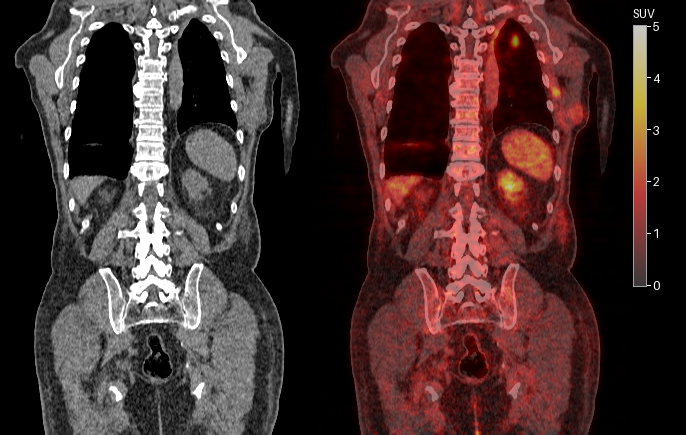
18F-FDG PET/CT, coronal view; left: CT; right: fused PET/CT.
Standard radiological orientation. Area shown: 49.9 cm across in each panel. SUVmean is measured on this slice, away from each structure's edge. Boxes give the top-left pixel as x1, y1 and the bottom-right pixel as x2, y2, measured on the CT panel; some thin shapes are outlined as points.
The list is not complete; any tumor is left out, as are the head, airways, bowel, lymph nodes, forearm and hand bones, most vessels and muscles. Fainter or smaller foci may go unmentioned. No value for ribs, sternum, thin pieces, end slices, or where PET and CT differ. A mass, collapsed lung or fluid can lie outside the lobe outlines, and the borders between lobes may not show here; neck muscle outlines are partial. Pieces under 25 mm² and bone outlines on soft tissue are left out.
The plane lies in the back part of the trunk.
| Structure | Location | Uptake |
|---|---|---|
| left kidney | x1=181 y1=169 x2=207 y2=200 | SUVmean 3.1, above the liver |
| right kidney | x1=98 y1=189 x2=106 y2=194 | - |
| liver | x1=71 y1=176 x2=103 y2=203 | SUVmean 2.1 |
| left lower lobe | x1=178 y1=19 x2=236 y2=132 | SUVmean 0.5, well below the liver |
| right lower lobe | x1=68 y1=51 x2=134 y2=177 | SUVmean 0.4, well below the liver |
| right upper lobe | x1=85 y1=22 x2=131 y2=65 | SUVmean 0.5, well below the liver |
| spleen | x1=185 y1=129 x2=237 y2=181 | SUVmean 2.2, similar to the liver |
| aorta | x1=168 y1=51 x2=183 y2=111 | SUVmean 1.7, below the liver |
| left deep back muscles | x1=171 y1=234 x2=195 y2=263 and x1=157 y1=0 x2=175 y2=23 | SUVmean 1.3 |
| right deep back muscles | x1=128 y1=0 x2=149 y2=23 and x1=123 y1=259 x2=128 y2=263 | SUVmean 1.3 |
| left gluteus maximus | x1=195 y1=296 x2=254 y2=434 | SUVmean 0.8 |
| right gluteus maximus | x1=53 y1=304 x2=124 y2=434 | SUVmean 0.8 |
| left gluteus medius | x1=200 y1=270 x2=224 y2=321 | SUVmean 0.9 |
| right gluteus medius | x1=80 y1=272 x2=107 y2=327 | SUVmean 0.8 |
| right psoas | x1=122 y1=189 x2=133 y2=209 | - |
| left ilium | x1=182 y1=262 x2=202 y2=329 | SUVmean 1.6 |
| left ischium | x1=192 y1=382 x2=204 y2=398 | - |
| right ilium | x1=98 y1=268 x2=124 y2=333 | SUVmean 1.4 |
| right ischium | x1=109 y1=386 x2=121 y2=400 | - |
| sacrum | x1=122 y1=287 x2=185 y2=329 | SUVmean 1.2 |
| left scapula | outline 208,0 226,0 226,3 217,5 216,10 219,16 228,22 233,42 245,52 241,63 237,61 236,51 231,42 230,30 227,24 218,16 214,20 216,13 | SUVmean 1.1 |
| right scapula | outline 91,7 92,7 91,12 89,14 87,14 81,22 81,27 79,33 77,33 73,37 72,42 70,43 69,57 66,63 62,67 62,83 61,87 58,87 55,80 55,71 59,66 61,66 64,63 68,55 68,47 70,39 78,31 79,26 81,23 80,17 77,16 76,14 73,14 70,9 77,9 78,11 88,11 | SUVmean 1.1 |
| vertebrae (parts of 16 levels) | x1=151 y1=6 x2=155 y2=16 and x1=168 y1=11 x2=175 y2=20 and x1=145 y1=19 x2=160 y2=27 and x1=135 y1=26 x2=151 y2=38 and x1=156 y1=28 x2=168 y2=36 and x1=143 y1=39 x2=148 y2=57 and x1=158 y1=41 x2=161 y2=57 and x1=141 y1=60 x2=163 y2=76 and x1=139 y1=77 x2=163 y2=91 and x1=138 y1=94 x2=163 y2=106 and x1=137 y1=109 x2=163 y2=123 and x1=136 y1=126 x2=163 y2=140 and x1=135 y1=142 x2=163 y2=158 and x1=133 y1=161 x2=164 y2=179 and x1=137 y1=182 x2=144 y2=194 and x1=157 y1=184 x2=163 y2=194 and x1=133 y1=202 x2=144 y2=228 and x1=154 y1=202 x2=168 y2=230 and outline 139,221 142,223 142,230 149,234 152,232 154,234 156,231 155,235 159,235 159,221 170,232 166,237 162,235 160,238 160,256 150,241 146,254 142,258 138,235 136,237 132,235 118,237 119,231 132,231 and x1=175 y1=231 x2=181 y2=233 and outline 136,244 139,246 142,259 152,255 158,261 163,262 163,275 159,275 151,261 146,273 141,276 140,259 134,256 and x1=164 y1=244 x2=169 y2=254 and x1=168 y1=257 x2=170 y2=260 and x1=165 y1=264 x2=171 y2=276 and x1=131 y1=266 x2=139 y2=278 and x1=135 y1=276 x2=168 y2=290 | SUVmean 1.7 |
| right ribs | x1=88 y1=22 x2=101 y2=31 and x1=123 y1=24 x2=133 y2=33 and x1=81 y1=37 x2=88 y2=46 and x1=134 y1=43 x2=141 y2=50 and x1=76 y1=54 x2=83 y2=66 and x1=137 y1=56 x2=141 y2=65 and x1=72 y1=77 x2=78 y2=89 and x1=70 y1=101 x2=75 y2=113 and x1=65 y1=127 x2=69 y2=140 and x1=63 y1=163 x2=67 y2=177 and x1=131 y1=167 x2=133 y2=173 and x1=70 y1=199 x2=73 y2=211 and x1=81 y1=219 x2=87 y2=231 | - |
| left ribs | x1=176 y1=6 x2=195 y2=16 and x1=203 y1=15 x2=214 y2=23 and x1=170 y1=26 x2=177 y2=33 and x1=214 y1=32 x2=222 y2=38 and x1=164 y1=43 x2=170 y2=50 and x1=220 y1=51 x2=227 y2=63 and x1=162 y1=56 x2=165 y2=65 and x1=227 y1=75 x2=232 y2=87 and x1=230 y1=101 x2=236 y2=111 and x1=237 y1=129 x2=242 y2=141 and x1=239 y1=167 x2=243 y2=179 and x1=231 y1=202 x2=236 y2=213 and x1=217 y1=223 x2=221 y2=230 | - |
On PET there is increased uptake at x1=190 y1=184 x2=195 y2=188, in or next to the left kidney (peak SUV 4.6 in this picture).
There is a focus of increased uptake in the left lung field, in or next to the left lower lobe (peak SUV 4.6 in this picture), at x1=196 y1=36 x2=201 y2=46. There is a focus of increased uptake in the chest, left of the midline (peak SUV 3.4 in this picture), at x1=237 y1=88 x2=242 y2=95.